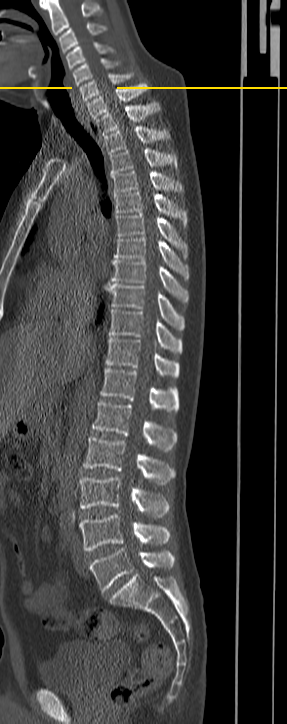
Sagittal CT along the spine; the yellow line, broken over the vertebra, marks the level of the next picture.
The line runs through the body of C6.
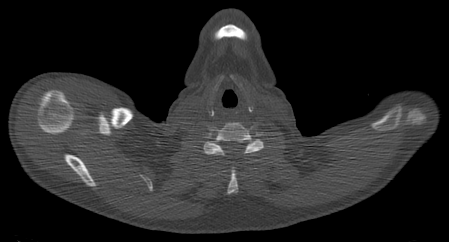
CT, axial slice, bone window.
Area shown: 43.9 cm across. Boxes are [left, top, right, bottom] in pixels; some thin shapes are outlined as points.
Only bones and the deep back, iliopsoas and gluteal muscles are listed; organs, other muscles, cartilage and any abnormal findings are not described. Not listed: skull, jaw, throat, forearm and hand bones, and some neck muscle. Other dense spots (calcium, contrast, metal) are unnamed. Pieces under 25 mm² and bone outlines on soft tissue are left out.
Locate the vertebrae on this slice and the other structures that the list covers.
| Structure | Location |
|---|---|
| C6 vertebra | [209, 122, 262, 153] and [205, 145, 224, 155] and [256, 131, 262, 135] |
| part of C7 | [228, 170, 238, 192] and [203, 142, 215, 149] |
| left clavicle | [371, 107, 401, 129] |
| right clavicle | [108, 108, 132, 128] |
| right humerus | [37, 90, 76, 136] |
| left scapula | [407, 109, 424, 124] |
| right scapula | [75, 110, 112, 137] and outline 65,153 78,157 84,163 96,185 94,187 67,165 63,159 |
| left deep back muscles (part) | [242, 158, 267, 189] |
| right deep back muscles (part) | [196, 159, 225, 190] |